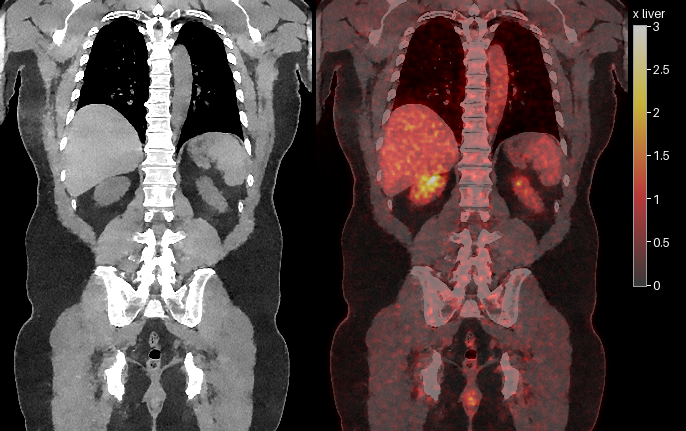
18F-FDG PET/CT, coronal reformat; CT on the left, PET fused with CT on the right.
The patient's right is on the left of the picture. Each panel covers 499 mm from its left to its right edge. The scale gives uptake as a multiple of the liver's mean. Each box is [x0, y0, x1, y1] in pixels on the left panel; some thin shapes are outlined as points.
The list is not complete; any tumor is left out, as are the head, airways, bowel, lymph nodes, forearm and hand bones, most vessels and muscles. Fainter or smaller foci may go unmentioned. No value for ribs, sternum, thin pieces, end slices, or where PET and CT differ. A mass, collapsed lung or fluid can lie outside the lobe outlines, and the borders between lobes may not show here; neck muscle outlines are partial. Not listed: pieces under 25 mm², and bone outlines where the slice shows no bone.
The plane lies in the back part of the trunk.
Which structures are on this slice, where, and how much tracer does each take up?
Anatomy and uptake:
- Left kidney: [196, 177, 225, 210]; mean uptake 1.0 times the liver's
- Right kidney: [93, 175, 129, 203]; mean uptake 1.7 times the liver's
- Liver: [65, 102, 141, 195]; mean uptake on this slice 1.0 times the whole liver's mean
- Left lower lobe: [177, 50, 242, 150]; mean uptake 0.2 times the liver's
- Right lower lobe: [77, 60, 148, 140]; mean uptake 0.3 times the liver's
- Left upper lobe: [177, 21, 232, 81]; mean uptake 0.3 times the liver's
- Right upper lobe: [83, 16, 146, 79]; mean uptake 0.3 times the liver's
- Spleen: [187, 132, 245, 185]; mean uptake 0.7 times the liver's
- Aorta: [171, 46, 192, 126]; mean uptake 0.9 times the liver's
- Left deep back muscles: [176, 255, 195, 271] and [162, 0, 180, 15]; mean uptake 0.4 times the liver's
- Right deep back muscles: [133, 0, 154, 14] and [124, 262, 135, 270]; mean uptake 0.4 times the liver's
- Left gluteus maximus: [209, 310, 252, 430]; mean uptake 0.3 times the liver's
- Right gluteus maximus: [53, 305, 101, 430]; mean uptake 0.2 times the liver's
- Left gluteus medius: [204, 277, 229, 336]; mean uptake 0.2 times the liver's
- Right gluteus medius: [82, 275, 107, 326]; mean uptake 0.2 times the liver's
- Left psoas: [174, 191, 191, 219]; mean uptake 0.2 times the liver's
- Right psoas: [124, 187, 142, 228]; mean uptake 0.2 times the liver's
- Left ilium: [184, 267, 214, 326]; mean uptake 0.3 times the liver's
- Left hip bone: [184, 354, 202, 398]; mean uptake 0.3 times the liver's
- Right ilium: [94, 266, 125, 326]; mean uptake 0.4 times the liver's
- Right hip bone: [105, 350, 125, 399]; mean uptake 0.2 times the liver's
- Sacrum: [121, 280, 148, 323] and [161, 285, 186, 323] and [143, 300, 164, 316]; mean uptake 0.4 times the liver's
- Left scapula: outline 232,0 237,0 238,4 242,6 248,16 249,25 256,27 259,31 260,39 258,41 253,41 250,36 245,12; mean uptake 0.3 times the liver's
- Right scapula: outline 71,0 89,0 80,4 67,17 62,41 60,45 55,45 52,39 53,32 65,26 66,16 73,8 73,1; mean uptake 0.3 times the liver's
- Vertebrae (parts of 17 levels): [152, 2, 162, 14] and [136, 9, 179, 25] and [146, 25, 153, 39] and [163, 25, 171, 35] and [149, 42, 169, 58] and [151, 59, 169, 71] and [149, 74, 170, 86] and [147, 89, 169, 101] and [144, 102, 169, 115] and [146, 117, 170, 130] and [145, 132, 173, 146] and [142, 149, 174, 163] and [142, 166, 174, 183] and [143, 185, 174, 205] and [144, 210, 151, 220] and [165, 211, 172, 219] and [133, 229, 154, 258] and [161, 229, 184, 256] and outline 144,247 146,247 147,260 153,260 154,256 160,256 161,259 167,260 168,249 171,250 174,261 171,259 169,261 165,278 163,270 157,263 153,265 150,274 146,276 145,262 140,259 141,251 and [133, 265, 154, 286] and [157, 266, 174, 289]; mean uptake 0.6 times the liver's
- Right ribs: [102, 11, 132, 20] and [135, 15, 137, 18] and [88, 27, 97, 35] and [138, 27, 144, 33] and [83, 40, 92, 48] and [146, 41, 150, 50] and [80, 55, 88, 65] and [147, 59, 150, 64] and [75, 70, 82, 81] and [71, 90, 79, 100] and [66, 110, 73, 123] and [60, 137, 65, 149] and [61, 171, 64, 179] and [71, 199, 75, 208]
- Left ribs: [186, 10, 210, 20] and [173, 25, 179, 31] and [214, 25, 224, 34] and [169, 39, 173, 48] and [223, 39, 231, 46] and [227, 54, 234, 63] and [233, 71, 239, 83] and [236, 90, 242, 100] and [239, 111, 246, 126] and [244, 139, 249, 153] and [247, 175, 252, 185] and [238, 202, 242, 211]
On PET there is increased uptake at [105, 175, 122, 189] and [105, 186, 108, 190], in or next to the right kidney (highest among them: peak above 3 times the liver's mean, the top of the scale).